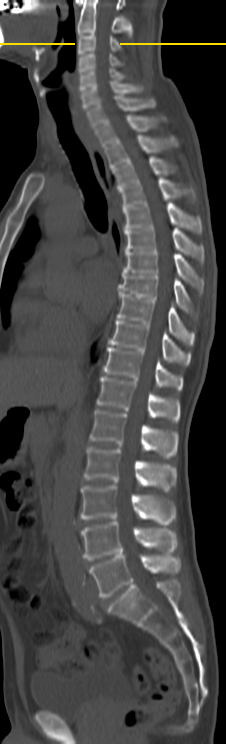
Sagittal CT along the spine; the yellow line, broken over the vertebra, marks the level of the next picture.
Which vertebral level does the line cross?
Level: C3.
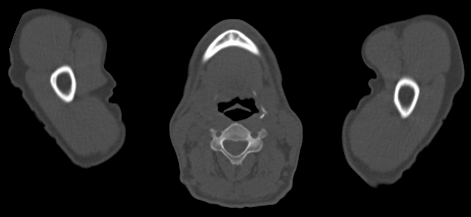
Transverse CT slice, bone window.
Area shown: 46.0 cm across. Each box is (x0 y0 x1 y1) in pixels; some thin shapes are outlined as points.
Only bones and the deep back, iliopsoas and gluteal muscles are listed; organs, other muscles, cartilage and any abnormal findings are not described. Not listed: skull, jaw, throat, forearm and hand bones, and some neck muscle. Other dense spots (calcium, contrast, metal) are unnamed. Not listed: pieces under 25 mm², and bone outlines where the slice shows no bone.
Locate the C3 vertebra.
At (211 123 267 165).
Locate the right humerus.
At (50 63 76 102).
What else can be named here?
Left humerus: (394 75 419 117)